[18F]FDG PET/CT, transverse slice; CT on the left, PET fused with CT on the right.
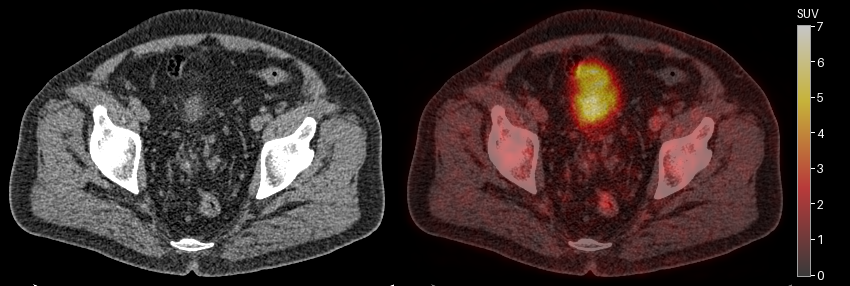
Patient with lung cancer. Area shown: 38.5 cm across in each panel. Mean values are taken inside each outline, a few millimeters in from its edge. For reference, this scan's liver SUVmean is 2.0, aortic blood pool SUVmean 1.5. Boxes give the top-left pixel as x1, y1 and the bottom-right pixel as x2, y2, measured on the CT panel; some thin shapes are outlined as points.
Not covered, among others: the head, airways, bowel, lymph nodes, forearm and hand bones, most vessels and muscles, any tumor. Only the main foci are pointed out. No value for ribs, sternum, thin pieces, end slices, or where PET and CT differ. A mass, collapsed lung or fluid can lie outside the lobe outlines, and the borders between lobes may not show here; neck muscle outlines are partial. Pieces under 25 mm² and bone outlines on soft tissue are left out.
The slice passes through the pelvis.
[{"structure": "urinary bladder", "location": "x1=184 y1=96 x2=204 y2=122", "uptake": "peak SUV 6.3 in this picture"}, {"structure": "left external iliac artery", "location": "x1=263 y1=113 x2=271 y2=120"}, {"structure": "right external iliac artery", "location": "x1=129 y1=98 x2=140 y2=107"}, {"structure": "left external iliac vein", "location": "x1=251 y1=116 x2=265 y2=130"}, {"structure": "right external iliac vein", "location": "x1=135 y1=107 x2=150 y2=121"}, {"structure": "left gluteus maximus", "location": "x1=224 y1=195 x2=356 y2=258", "uptake": "SUVmean 0.7"}, {"structure": "right gluteus maximus", "location": "x1=34 y1=171 x2=162 y2=255", "uptake": "SUVmean 0.7"}, {"structure": "left gluteus medius", "location": "x1=298 y1=124 x2=360 y2=203", "uptake": "SUVmean 0.8"}, {"structure": "right gluteus medius", "location": "x1=38 y1=116 x2=83 y2=187", "uptake": "SUVmean 0.7"}, {"structure": "left gluteus minimus", "location": "outline 325,122 334,124 327,157 304,187 295,192 301,173 312,160 321,125", "uptake": "SUVmean 0.8"}, {"structure": "right gluteus minimus", "location": "x1=66 y1=111 x2=99 y2=175", "uptake": "SUVmean 0.9"}, {"structure": "left iliopsoas", "location": "x1=263 y1=99 x2=325 y2=137", "uptake": "SUVmean 1.1"}, {"structure": "right iliopsoas", "location": "x1=81 y1=90 x2=137 y2=129", "uptake": "SUVmean 1.0"}, {"structure": "left ilium", "location": "x1=257 y1=118 x2=314 y2=198", "uptake": "SUVmean 1.4"}, {"structure": "right ilium and acetabulum", "location": "x1=91 y1=107 x2=140 y2=194", "uptake": "SUVmean 1.4"}, {"structure": "coccyx or lowest sacrum", "location": "x1=174 y1=239 x2=211 y2=250"}]
Increased uptake in or close to the urinary bladder lies at x1=177 y1=65 x2=216 y2=121; peak SUV 6.4 in this picture.